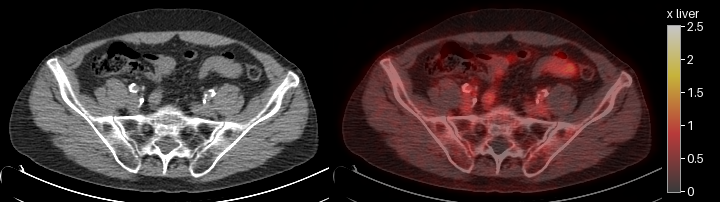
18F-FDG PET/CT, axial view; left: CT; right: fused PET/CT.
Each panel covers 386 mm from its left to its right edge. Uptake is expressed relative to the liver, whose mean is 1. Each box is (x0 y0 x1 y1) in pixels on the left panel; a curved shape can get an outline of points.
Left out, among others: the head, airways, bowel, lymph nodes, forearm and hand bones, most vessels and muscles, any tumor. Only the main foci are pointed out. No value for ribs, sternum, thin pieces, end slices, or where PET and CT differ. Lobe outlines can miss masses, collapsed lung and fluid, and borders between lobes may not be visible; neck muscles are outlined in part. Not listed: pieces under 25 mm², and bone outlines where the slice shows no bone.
The slice passes through the pelvis.
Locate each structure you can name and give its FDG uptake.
Anatomy and uptake:
Left iliac artery: (205 90 214 97)
Right iliac artery: (129 84 138 92)
Left iliac vein: (192 104 215 115)
Right iliac vein: (127 94 137 106)
Left deep back muscles: (170 161 187 177); mean uptake 0.3 times the liver's
Right deep back muscles: (141 157 160 175); mean uptake 0.3 times the liver's
Left gluteus maximus: outline 270,149 275,149 275,154 258,165 221,178 210,177 224,162; mean uptake 0.3 times the liver's
Right gluteus maximus: outline 56,137 71,140 102,155 119,168 121,175 108,175 72,159 53,144 52,139; mean uptake 0.3 times the liver's
Left gluteus medius: outline 296,97 304,101 305,116 295,136 226,157 252,131 280,118; mean uptake 0.3 times the liver's
Right gluteus medius: outline 37,85 43,85 52,100 66,114 91,131 101,141 103,148 90,146 70,135 51,132 39,126 30,106 31,92; mean uptake 0.3 times the liver's
Left gluteus minimus: (257 107 281 126)
Right gluteus minimus: outline 48,74 53,77 61,96 77,115 68,112 56,101 46,78
Left iliopsoas: (213 80 280 121); mean uptake 0.2 times the liver's
Right iliopsoas: (70 77 127 115); mean uptake 0.3 times the liver's
Left ilium: outline 289,72 297,76 298,83 286,90 278,109 251,127 206,173 192,175 190,165 212,142 221,124 245,123 257,116 270,102; mean uptake 0.5 times the liver's
Right ilium: outline 51,59 56,59 76,99 87,111 95,117 115,118 120,134 139,160 136,172 124,168 92,126 65,102 58,81 47,65; mean uptake 0.5 times the liver's
Sacrum: (115 107 221 171); mean uptake 0.4 times the liver's